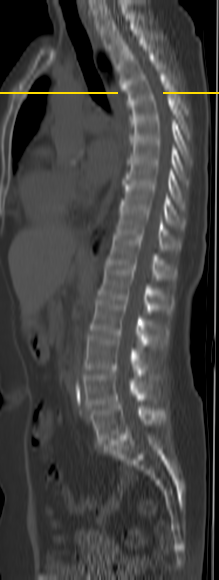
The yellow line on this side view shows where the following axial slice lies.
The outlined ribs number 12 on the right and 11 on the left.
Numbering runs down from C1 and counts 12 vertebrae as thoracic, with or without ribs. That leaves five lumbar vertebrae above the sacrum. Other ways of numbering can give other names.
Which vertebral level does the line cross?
The line runs through the body of T5.
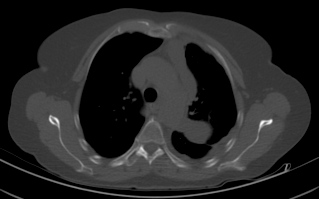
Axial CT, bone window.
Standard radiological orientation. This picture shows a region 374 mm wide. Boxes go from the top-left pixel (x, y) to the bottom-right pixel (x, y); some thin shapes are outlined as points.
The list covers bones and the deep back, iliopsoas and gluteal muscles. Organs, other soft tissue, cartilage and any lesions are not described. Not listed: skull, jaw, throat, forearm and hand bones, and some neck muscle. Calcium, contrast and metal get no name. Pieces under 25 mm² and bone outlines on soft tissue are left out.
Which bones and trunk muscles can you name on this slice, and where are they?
T5 vertebra: (138, 121) to (163, 144) and (140, 152) to (162, 162). Part of T6 at (126, 146) to (145, 165) and (155, 149) to (161, 153). Sternum at (145, 23) to (170, 37). Left scapula at outline (263, 119) (271, 119) (272, 121) (261, 128) (257, 140) (243, 153) (241, 162) (244, 168) (225, 166) (219, 169) (218, 166) (221, 162) (235, 158) (255, 140) (259, 123). Right scapula at outline (50, 115) (59, 120) (60, 137) (66, 148) (85, 165) (91, 167) (91, 173) (87, 170) (77, 169) (79, 163) (61, 143) (58, 128) (49, 120). The left deep back muscles are at (154, 158) to (175, 173). The right deep back muscles are at (128, 158) to (147, 172). The right ribs are at (88, 28) to (118, 68) and (74, 115) to (78, 129) and (79, 139) to (87, 150) and (110, 139) to (137, 166) and (91, 156) to (100, 163). Left ribs at (211, 48) to (232, 83) and (237, 112) to (242, 125) and (225, 139) to (234, 151) and (163, 143) to (189, 168) and (205, 159) to (215, 167).